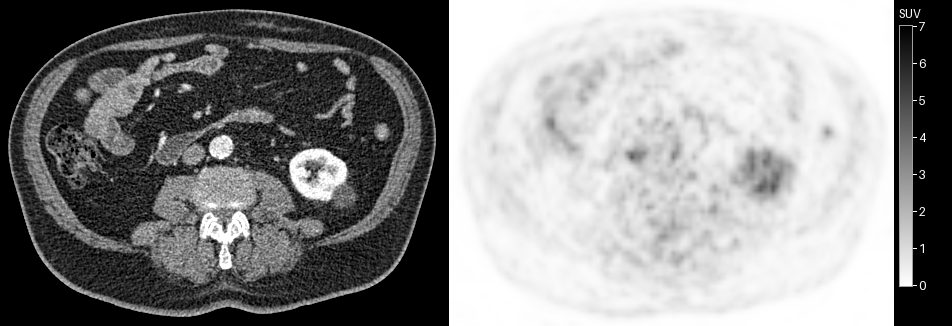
18F-FDG PET/CT, axial view; left: CT; right: PET, darker meaning more uptake.
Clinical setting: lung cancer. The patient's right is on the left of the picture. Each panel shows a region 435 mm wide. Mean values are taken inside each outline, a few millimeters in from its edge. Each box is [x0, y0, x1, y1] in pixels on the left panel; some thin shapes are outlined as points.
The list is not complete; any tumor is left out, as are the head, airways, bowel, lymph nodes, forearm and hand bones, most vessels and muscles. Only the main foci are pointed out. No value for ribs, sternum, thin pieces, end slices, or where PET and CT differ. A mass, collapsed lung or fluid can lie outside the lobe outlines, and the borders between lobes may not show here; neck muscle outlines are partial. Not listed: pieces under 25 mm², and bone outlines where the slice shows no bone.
The slice passes through the abdomen.
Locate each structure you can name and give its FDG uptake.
| Structure | Location | Uptake |
|---|---|---|
| left kidney | [290, 149, 346, 200] | SUVmean 2.9 |
| aorta | [208, 135, 233, 157] | SUVmean 1.7 |
| inferior vena cava | [182, 144, 204, 163] | SUVmean 2.7 |
| left deep back muscles | [234, 227, 296, 279] | SUVmean 1.0 |
| right deep back muscles | [154, 231, 215, 280] | SUVmean 1.0 |
| left psoas | [254, 172, 292, 216] | SUVmean 1.3 |
| right psoas | [156, 175, 190, 219] | SUVmean 1.1 |
| vertebrae (parts of two levels) | [208, 203, 216, 207] and [200, 212, 216, 238] and [234, 212, 250, 236] and [208, 220, 242, 268] | SUVmean 1.9 |